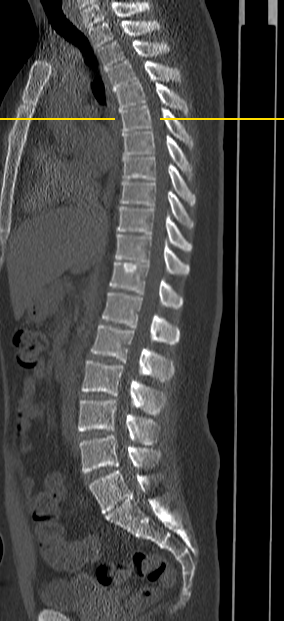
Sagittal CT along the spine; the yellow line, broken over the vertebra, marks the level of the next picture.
The line crosses the T6 vertebral body.
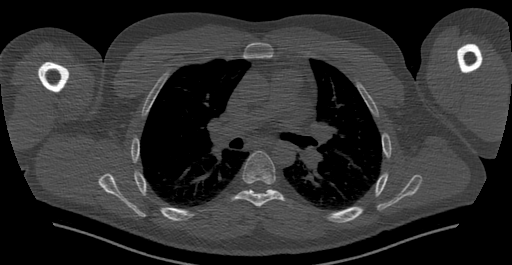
Transverse CT slice, bone window.
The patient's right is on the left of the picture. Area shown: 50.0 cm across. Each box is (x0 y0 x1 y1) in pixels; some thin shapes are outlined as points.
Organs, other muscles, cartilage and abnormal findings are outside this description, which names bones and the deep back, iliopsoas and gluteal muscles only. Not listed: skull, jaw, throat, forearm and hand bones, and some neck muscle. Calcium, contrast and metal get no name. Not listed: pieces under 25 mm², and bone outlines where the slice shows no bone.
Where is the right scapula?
Outline 105,173 112,175 119,191 144,214 143,216 100,186 98,180.
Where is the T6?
At (243 150 274 183) and (231 190 285 206).
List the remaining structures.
Left rib 6: (328 207 362 222)
Left humerus: (456 43 482 73)
Right rib 4: (131 138 139 162)
Sternum: (243 42 273 58)
Right rib 3: (141 73 168 115)
Left rib 5: (375 173 387 196)
Left scapula: outline 414,175 419,175 422,180 415,192 383,209 377,208 379,204 396,196
Left rib 4: (381 133 390 157)
Right rib 6: (161 207 194 220)
Left paraspinal muscles: (264 203 303 228)
Right rib 5: (135 172 145 194)
Left rib 3: (357 83 377 115)
Right paraspinal muscles: (212 203 254 226)
Right humerus: (38 61 69 92)